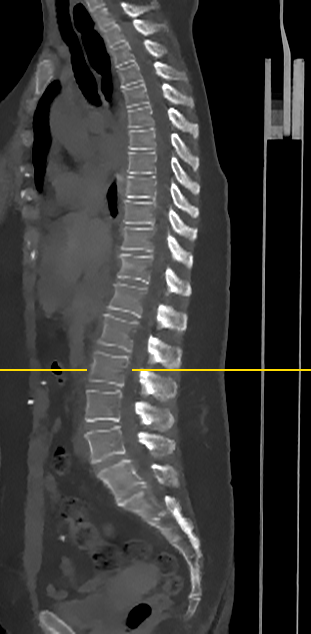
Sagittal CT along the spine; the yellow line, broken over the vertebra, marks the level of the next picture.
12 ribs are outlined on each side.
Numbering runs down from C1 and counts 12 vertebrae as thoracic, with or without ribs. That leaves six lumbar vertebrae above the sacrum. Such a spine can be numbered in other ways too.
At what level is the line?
The slice is at L3.
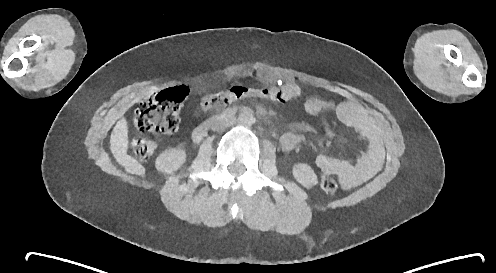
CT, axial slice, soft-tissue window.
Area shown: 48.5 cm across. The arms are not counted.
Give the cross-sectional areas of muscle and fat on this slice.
Subcutaneous fat: 323 cm²
Skeletal muscle: 106 cm², mean density 35 HU
Visceral fat: 123 cm²